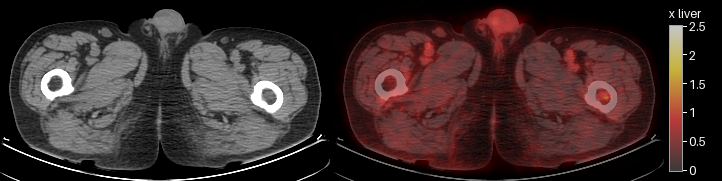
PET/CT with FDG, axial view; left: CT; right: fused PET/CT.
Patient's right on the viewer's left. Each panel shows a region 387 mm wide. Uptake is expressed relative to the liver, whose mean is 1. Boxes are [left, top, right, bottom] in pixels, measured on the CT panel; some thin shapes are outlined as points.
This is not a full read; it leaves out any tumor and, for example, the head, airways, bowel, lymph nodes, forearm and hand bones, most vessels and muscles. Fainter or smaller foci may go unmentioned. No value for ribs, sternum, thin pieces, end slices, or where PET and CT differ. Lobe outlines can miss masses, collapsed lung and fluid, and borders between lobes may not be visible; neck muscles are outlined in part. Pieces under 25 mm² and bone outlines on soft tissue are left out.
Upper thighs.
| Structure | Location | Uptake |
|---|---|---|
| left gluteus maximus | [207, 119, 279, 152] | mean uptake 0.3 times the liver's |
| right gluteus maximus | [44, 113, 112, 152] | mean uptake 0.4 times the liver's |
| left femur | [251, 80, 282, 112] | mean uptake 0.6 times the liver's |
| right femur | [41, 69, 73, 99] | mean uptake 0.5 times the liver's |